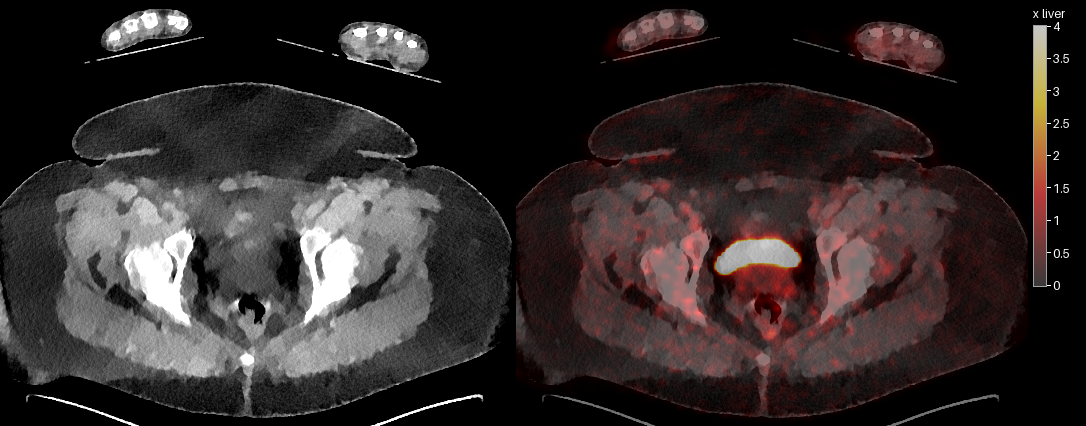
[18F]FDG PET/CT, axial view; CT on the left, PET fused with CT on the right.
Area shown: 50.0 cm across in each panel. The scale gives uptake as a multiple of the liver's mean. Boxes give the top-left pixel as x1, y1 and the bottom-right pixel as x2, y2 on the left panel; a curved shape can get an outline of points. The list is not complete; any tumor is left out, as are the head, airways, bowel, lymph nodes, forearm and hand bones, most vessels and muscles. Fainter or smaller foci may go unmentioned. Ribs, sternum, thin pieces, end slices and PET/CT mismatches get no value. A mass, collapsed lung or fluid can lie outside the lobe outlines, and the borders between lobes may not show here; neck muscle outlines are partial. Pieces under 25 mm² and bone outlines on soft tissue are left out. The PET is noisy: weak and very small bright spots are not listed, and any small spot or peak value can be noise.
Pelvis.
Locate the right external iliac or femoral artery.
At x1=163 y1=203 x2=174 y2=211.
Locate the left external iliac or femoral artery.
At x1=312 y1=198 x2=323 y2=213.
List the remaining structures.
Bladder: x1=227 y1=230 x2=271 y2=278 and x1=210 y1=248 x2=221 y2=262 and x1=235 y1=214 x2=252 y2=224; peak above the display maximum of 4 x liver
Left iliopsoas muscle: x1=320 y1=192 x2=365 y2=231; about 0.3 x liver
Coccyx or lowest sacrum: x1=239 y1=351 x2=254 y2=365
Left femur: x1=321 y1=236 x2=364 y2=284; about 0.3 x liver
Right gluteus maximus: x1=61 y1=283 x2=220 y2=374; about 0.2 x liver
Right acetabulum, superior pubic ramus and ischium: x1=147 y1=228 x2=194 y2=322; about 0.7 x liver
Right gluteus medius: x1=64 y1=218 x2=97 y2=285; about 0.3 x liver
Left external iliac or femoral vein: x1=300 y1=206 x2=314 y2=225
Right gluteus minimus: x1=97 y1=248 x2=114 y2=280
Left gluteus medius: x1=383 y1=215 x2=420 y2=290; about 0.3 x liver
Right femur: x1=123 y1=242 x2=172 y2=290; about 0.4 x liver
Right iliopsoas muscle: x1=132 y1=201 x2=163 y2=233; about 0.2 x liver
Right external iliac or femoral vein: x1=172 y1=211 x2=183 y2=225
Left gluteus maximus: x1=274 y1=274 x2=428 y2=374; about 0.2 x liver
Left pelvic bone around the acetabulum: outline 308,228 327,236 327,243 314,257 318,276 346,283 349,292 344,298 324,305 320,312 302,324 313,299 312,276 299,247 301,231; about 0.5 x liver
Left gluteus minimus: x1=368 y1=223 x2=388 y2=280; about 0.3 x liver
Increased uptake in or close to the bladder lies at x1=198 y1=237 x2=284 y2=274; peak above the display maximum of 4 x liver.